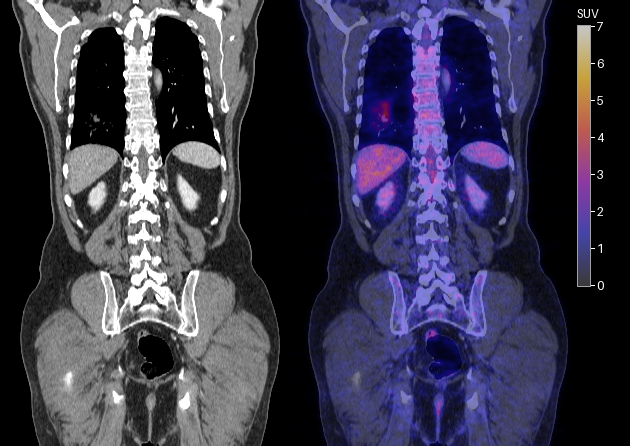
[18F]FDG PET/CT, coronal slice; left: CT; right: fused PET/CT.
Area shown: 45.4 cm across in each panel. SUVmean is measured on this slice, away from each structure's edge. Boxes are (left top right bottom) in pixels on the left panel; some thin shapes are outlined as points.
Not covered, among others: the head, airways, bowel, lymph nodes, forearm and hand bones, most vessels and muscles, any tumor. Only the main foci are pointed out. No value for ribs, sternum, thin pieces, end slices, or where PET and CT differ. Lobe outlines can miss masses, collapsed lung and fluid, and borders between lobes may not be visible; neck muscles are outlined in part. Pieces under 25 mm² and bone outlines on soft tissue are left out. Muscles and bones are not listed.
The plane lies in the back part of the trunk.
Anatomy and uptake:
- Left kidney: (177 176 198 207)
- Right kidney: (88 182 104 209)
- Liver: (68 144 116 192); SUVmean about 2.9
- Left lower lobe: (152 41 218 162); SUVmean about 0.7, well below the liver
- Right lower lobe: (70 62 125 155) and (90 124 93 126); SUVmean about 0.9, well below the liver
- Left upper lobe: (155 17 201 68); SUVmean about 0.6, well below the liver
- Right upper lobe: (76 28 123 85); SUVmean about 0.7, well below the liver
- Spleen: (172 142 218 170); SUVmean about 2.3, below the liver
- Aorta: (155 71 161 91)